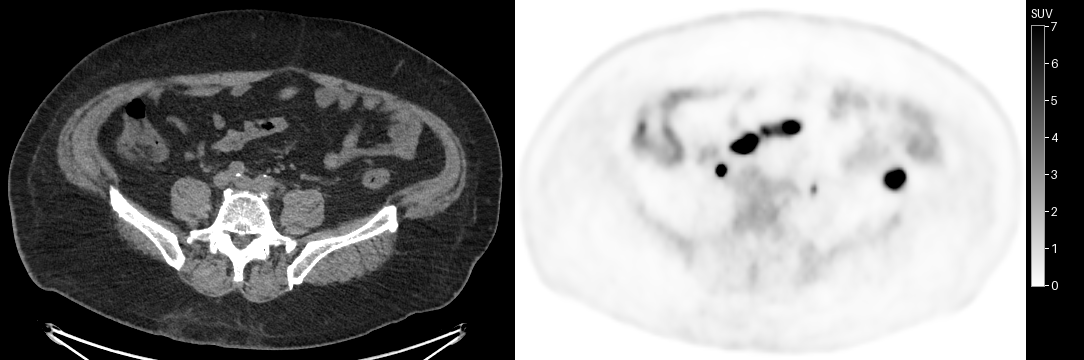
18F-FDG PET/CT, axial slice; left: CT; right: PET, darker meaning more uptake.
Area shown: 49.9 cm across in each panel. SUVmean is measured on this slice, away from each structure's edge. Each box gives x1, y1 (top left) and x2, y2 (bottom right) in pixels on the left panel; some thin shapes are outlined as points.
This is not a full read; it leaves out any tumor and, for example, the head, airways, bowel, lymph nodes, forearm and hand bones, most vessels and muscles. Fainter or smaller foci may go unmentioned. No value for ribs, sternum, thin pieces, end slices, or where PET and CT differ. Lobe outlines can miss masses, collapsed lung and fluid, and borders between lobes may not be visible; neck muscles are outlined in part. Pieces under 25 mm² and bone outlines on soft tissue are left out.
Pelvic level.
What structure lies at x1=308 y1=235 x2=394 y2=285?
Left gluteus medius, SUVmean 0.4.
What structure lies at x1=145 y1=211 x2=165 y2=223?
Right iliacus.
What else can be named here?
Left psoas: x1=280 y1=190 x2=321 y2=230; SUVmean 0.5
Right deep back muscles: x1=187 y1=249 x2=231 y2=293; SUVmean 0.7
Right gluteus medius: x1=111 y1=217 x2=159 y2=259; SUVmean 0.4
Right common iliac vein: x1=214 y1=172 x2=232 y2=188; SUVmean 1.5
Vertebra: outline 227,191 231,195 246,193 259,198 267,209 273,228 286,239 273,244 262,239 258,232 238,233 222,229 221,233 238,251 256,240 263,249 263,258 253,257 244,264 240,280 234,279 234,265 229,256 217,248 214,251 216,239 204,240 191,235 214,223; SUVmean 1.9
Right psoas: x1=171 y1=179 x2=210 y2=221; SUVmean 0.4
Left iliac vein: x1=234 y1=176 x2=272 y2=197; SUVmean 2.0
Left iliac artery: x1=257 y1=174 x2=277 y2=188
Right common iliac artery: x1=229 y1=162 x2=244 y2=176
Sacrum: x1=286 y1=242 x2=295 y2=252
Left deep back muscles: x1=246 y1=263 x2=283 y2=299; SUVmean 0.6
Left ilium: outline 388,206 395,207 397,227 394,231 385,230 330,251 299,283 289,286 287,270 309,243 347,235; SUVmean 1.1
Right ilium: outline 111,188 145,218 175,236 184,258 179,269 167,262 150,238 113,208; SUVmean 1.2
Left iliacus: x1=310 y1=227 x2=344 y2=239
There is increased uptake outside the named organs at x1=215 y1=120 x2=285 y2=154, x1=369 y1=168 x2=390 y2=189, x1=200 y1=164 x2=211 y2=176 and x1=125 y1=125 x2=128 y2=132 (brightest of these: peak above SUV 7, the top of the scale).